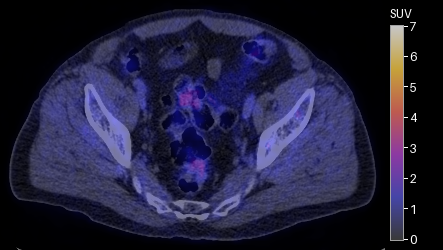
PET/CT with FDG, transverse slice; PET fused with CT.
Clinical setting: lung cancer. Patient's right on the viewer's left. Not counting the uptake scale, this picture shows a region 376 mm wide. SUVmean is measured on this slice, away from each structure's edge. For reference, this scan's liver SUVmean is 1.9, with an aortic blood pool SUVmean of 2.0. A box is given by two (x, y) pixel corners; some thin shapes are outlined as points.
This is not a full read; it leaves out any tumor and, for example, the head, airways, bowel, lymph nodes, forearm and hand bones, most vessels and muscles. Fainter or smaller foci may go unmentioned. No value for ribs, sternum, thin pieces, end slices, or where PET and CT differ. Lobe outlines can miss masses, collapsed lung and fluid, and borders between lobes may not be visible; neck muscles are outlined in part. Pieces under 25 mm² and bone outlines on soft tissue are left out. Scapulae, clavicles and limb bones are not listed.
The slice passes through the pelvis.
| Structure | Location | Uptake |
|---|---|---|
| left iliac artery | (246, 93)-(256, 104) | - |
| right iliac artery | (132, 79)-(143, 90) | - |
| left iliac vein | (243, 104)-(253, 116) | - |
| right iliac vein | (137, 90)-(145, 107) | - |
| left gluteus maximus | outline (345, 164) (353, 164) (353, 172) (357, 173) (357, 180) (353, 181) (349, 193) (341, 193) (340, 197) (321, 197) (320, 201) (308, 201) (307, 205) (266, 209) (265, 213) (258, 213) (253, 222) (233, 222) (233, 210) (240, 210) (250, 198) (265, 194) (266, 189) (290, 185) (291, 181) (328, 177) (329, 173) (344, 169) | SUVmean about 0.5 |
| right gluteus maximus | outline (33, 152) (37, 152) (42, 160) (53, 160) (58, 169) (74, 169) (75, 173) (87, 173) (88, 177) (99, 177) (100, 181) (111, 181) (117, 189) (124, 189) (125, 194) (141, 198) (149, 206) (149, 222) (133, 222) (128, 213) (108, 209) (107, 205) (100, 205) (91, 197) (54, 193) (53, 188) (33, 184) | SUVmean about 0.5 |
| left gluteus medius | (271, 102)-(353, 180) | SUVmean about 0.8 |
| right gluteus medius | (33, 90)-(111, 172) | SUVmean about 0.7 |
| left gluteus minimus | outline (321, 94) (336, 94) (336, 105) (328, 110) (324, 126) (307, 139) (307, 147) (287, 151) (291, 139) (295, 139) (300, 131) (308, 130) (308, 123) (316, 114) (316, 98) | SUVmean about 0.9 |
| right gluteus minimus | outline (67, 81) (78, 90) (78, 109) (82, 110) (82, 118) (87, 119) (87, 126) (99, 135) (103, 151) (96, 151) (87, 138) (75, 134) (75, 127) (67, 118) (67, 106) (63, 105) (63, 85) | SUVmean about 1.0 |
| left iliopsoas | (254, 73)-(311, 122) | SUVmean about 0.7 |
| right iliopsoas | (79, 65)-(136, 122) | SUVmean about 0.8 |
| left hip bone | outline (309, 88) (313, 88) (314, 96) (305, 126) (271, 163) (257, 169) (261, 134) (285, 116) | SUVmean about 1.1 |
| right hip bone | (84, 84)-(129, 167) and (134, 177)-(137, 187) | SUVmean about 1.0 |
| sacrum | (174, 201)-(208, 220) and (214, 194)-(239, 215) and (146, 193)-(171, 212) | SUVmean about 0.6 |